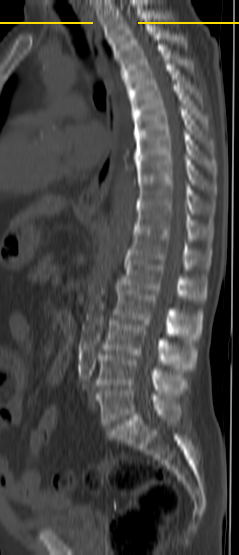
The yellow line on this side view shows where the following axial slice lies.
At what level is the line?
The slice is at T2.
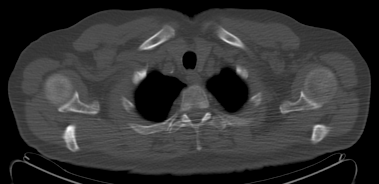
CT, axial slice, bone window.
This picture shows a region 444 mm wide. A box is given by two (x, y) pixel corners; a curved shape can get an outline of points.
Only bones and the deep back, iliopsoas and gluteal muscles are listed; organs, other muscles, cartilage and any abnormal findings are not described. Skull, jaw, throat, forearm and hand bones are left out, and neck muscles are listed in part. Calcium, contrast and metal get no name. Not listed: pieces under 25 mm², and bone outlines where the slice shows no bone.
On this slice:
- T2 vertebra: (181, 86)-(208, 110) and (188, 119)-(206, 132) and (197, 142)-(200, 149)
- Part of T3: (169, 114)-(190, 132) and (210, 117)-(225, 128) and (203, 113)-(210, 118)
- Left 1st rib: (236, 67)-(247, 78)
- Left 2nd rib: (250, 93)-(260, 105)
- Left 3rd rib: (221, 117)-(248, 125)
- Right 1st rib: (133, 70)-(145, 84)
- Right 2nd rib: (123, 98)-(133, 111)
- Right 3rd rib: outline (175, 115) (166, 129) (152, 133) (144, 134) (131, 126) (133, 124) (150, 126) (164, 122)
- Left clavicle: (218, 28)-(246, 49)
- Right clavicle: (138, 26)-(173, 51)
- Left humerus: (302, 67)-(336, 107)
- Right humerus: (43, 73)-(76, 107)
- Left scapula: (280, 91)-(318, 113) and (312, 125)-(332, 141)
- Right scapula: (58, 93)-(99, 114) and (60, 124)-(77, 150)
- Left deep back muscles: (202, 126)-(225, 147)
- Right deep back muscles: (166, 127)-(193, 149)